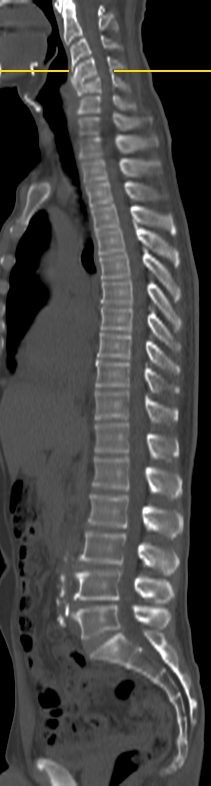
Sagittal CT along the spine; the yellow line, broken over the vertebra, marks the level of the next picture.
The slice is at C4.
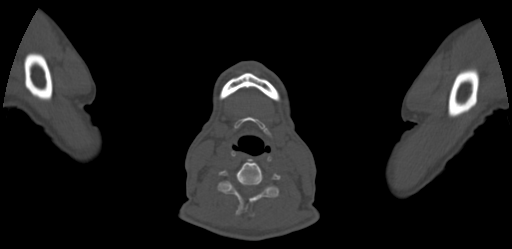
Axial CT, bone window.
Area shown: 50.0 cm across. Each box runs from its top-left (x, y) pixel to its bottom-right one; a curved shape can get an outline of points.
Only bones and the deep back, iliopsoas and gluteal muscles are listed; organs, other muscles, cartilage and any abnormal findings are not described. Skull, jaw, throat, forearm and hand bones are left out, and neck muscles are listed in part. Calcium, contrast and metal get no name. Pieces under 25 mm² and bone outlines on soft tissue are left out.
| Structure | Location |
|---|---|
| C4 | (237, 163) to (262, 185) and (221, 186) to (248, 214) and (249, 187) to (277, 202) and (272, 174) to (279, 179) and (220, 170) to (227, 174) |
| part of C5 | (218, 181) to (230, 189) |
| left humerus | (448, 66) to (478, 118) |
| right humerus | (24, 51) to (52, 102) |